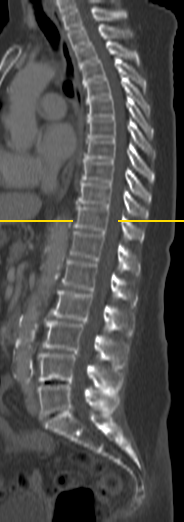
Sagittal CT along the spine; the yellow line, broken over the vertebra, marks the level of the next picture.
The slice is at T11.
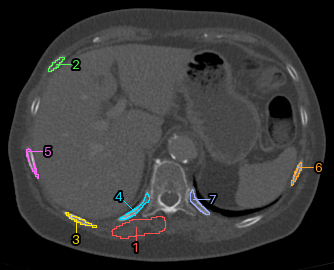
Transverse CT slice, bone window.
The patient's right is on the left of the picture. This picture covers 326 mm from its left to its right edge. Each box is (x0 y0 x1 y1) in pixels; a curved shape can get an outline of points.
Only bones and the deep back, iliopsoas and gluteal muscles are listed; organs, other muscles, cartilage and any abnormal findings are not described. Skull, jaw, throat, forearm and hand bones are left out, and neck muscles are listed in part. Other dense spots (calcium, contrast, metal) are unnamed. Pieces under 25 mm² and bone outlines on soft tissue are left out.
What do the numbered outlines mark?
1: right deep back muscles
2: right 7th rib
3: right 10th rib
4: right 11th rib
5: right 9th rib
6: left 9th rib
7: left 11th rib
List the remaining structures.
T11 vertebra: (142 160 195 216)
Left 7th rib: (286 65 298 81)
Left 8th rib: (300 108 307 125)
Left 10th rib: (236 216 261 227)
Right 8th rib: (31 99 39 114)
Left deep back muscles: (174 216 227 239)